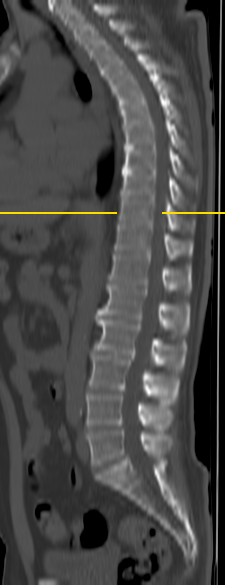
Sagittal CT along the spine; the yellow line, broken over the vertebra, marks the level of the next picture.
The line crosses the T10 vertebral body.
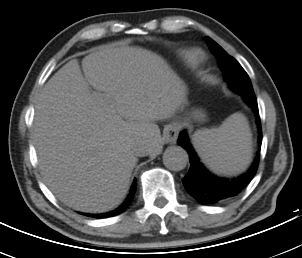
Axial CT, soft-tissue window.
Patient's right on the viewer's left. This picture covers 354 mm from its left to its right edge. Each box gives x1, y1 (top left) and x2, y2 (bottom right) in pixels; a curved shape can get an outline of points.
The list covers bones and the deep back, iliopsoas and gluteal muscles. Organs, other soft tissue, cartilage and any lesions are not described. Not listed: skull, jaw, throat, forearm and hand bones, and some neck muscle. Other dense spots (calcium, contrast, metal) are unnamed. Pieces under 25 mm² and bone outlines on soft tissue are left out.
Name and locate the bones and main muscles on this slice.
Part of T9: x1=160 y1=222 x2=166 y2=233. T10 vertebra: x1=136 y1=168 x2=187 y2=222. The left 6th rib is at x1=238 y1=56 x2=253 y2=76. Left 7th rib at x1=258 y1=98 x2=264 y2=119. Left 8th rib at x1=261 y1=136 x2=266 y2=157. Left 9th rib at x1=242 y1=175 x2=260 y2=199. Left 10th rib at x1=199 y1=206 x2=223 y2=212. The right 6th rib is at x1=39 y1=64 x2=52 y2=83. Right 7th rib: x1=26 y1=107 x2=32 y2=124. Right 8th rib: x1=30 y1=146 x2=36 y2=165. The right 9th rib is at x1=40 y1=184 x2=56 y2=205. Right 10th rib at x1=88 y1=217 x2=120 y2=226. The left deep back muscles are at x1=167 y1=213 x2=213 y2=231. The right deep back muscles are at x1=115 y1=217 x2=158 y2=233.